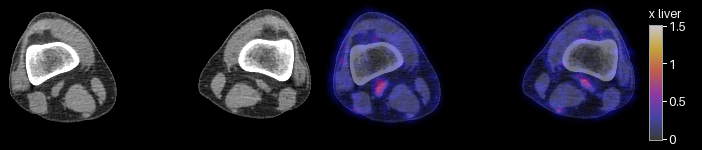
[18F]FDG PET/CT, axial slice; left: CT; right: fused PET/CT.
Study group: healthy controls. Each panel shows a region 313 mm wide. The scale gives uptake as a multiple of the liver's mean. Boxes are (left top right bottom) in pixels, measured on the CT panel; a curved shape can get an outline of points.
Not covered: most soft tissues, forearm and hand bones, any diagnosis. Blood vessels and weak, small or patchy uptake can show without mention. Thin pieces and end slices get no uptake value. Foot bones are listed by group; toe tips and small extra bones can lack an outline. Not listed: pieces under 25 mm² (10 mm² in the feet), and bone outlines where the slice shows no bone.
Thighs.
Outlined structures:
- Left femur: (238 39 293 80); about 0.1 x liver
- Right femur: (26 41 79 84); about 0.1 x liver